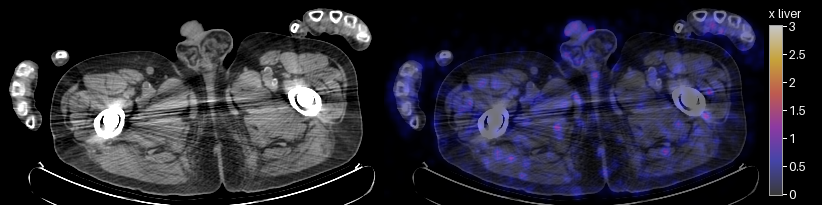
18F-FDG PET/CT, transverse slice; CT on the left, PET fused with CT on the right.
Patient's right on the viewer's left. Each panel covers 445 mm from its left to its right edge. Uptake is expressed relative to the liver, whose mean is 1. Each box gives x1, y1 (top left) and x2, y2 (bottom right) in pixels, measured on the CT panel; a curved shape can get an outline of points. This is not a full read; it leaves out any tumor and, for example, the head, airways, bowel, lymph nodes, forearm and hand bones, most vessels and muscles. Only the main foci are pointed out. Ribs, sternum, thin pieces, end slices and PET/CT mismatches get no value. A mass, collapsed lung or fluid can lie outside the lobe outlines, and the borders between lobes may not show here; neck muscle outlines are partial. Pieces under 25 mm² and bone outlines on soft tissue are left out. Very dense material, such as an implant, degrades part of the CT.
Upper thighs.
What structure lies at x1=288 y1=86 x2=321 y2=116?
Left femur, mean uptake 0.1 times the liver's.
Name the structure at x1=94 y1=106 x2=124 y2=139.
Right femur, mean uptake 0.2 times the liver's.
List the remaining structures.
Left gluteus maximus: x1=265 y1=128 x2=330 y2=175; mean uptake 0.2 times the liver's
Right gluteus maximus: x1=94 y1=147 x2=183 y2=182; mean uptake 0.3 times the liver's